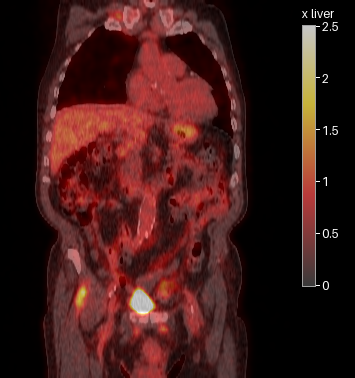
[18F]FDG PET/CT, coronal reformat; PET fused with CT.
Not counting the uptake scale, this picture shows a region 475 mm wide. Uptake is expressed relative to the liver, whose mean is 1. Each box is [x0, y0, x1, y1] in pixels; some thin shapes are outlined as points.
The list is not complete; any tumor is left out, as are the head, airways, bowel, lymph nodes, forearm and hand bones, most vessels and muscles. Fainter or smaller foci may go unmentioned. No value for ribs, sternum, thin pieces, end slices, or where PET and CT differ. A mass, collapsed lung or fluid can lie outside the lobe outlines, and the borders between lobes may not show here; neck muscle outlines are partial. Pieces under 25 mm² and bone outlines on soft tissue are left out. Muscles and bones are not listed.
The plane lies in the middle of the trunk.
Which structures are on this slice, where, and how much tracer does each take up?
| Structure | Location | Uptake |
|---|---|---|
| urinary bladder | [127, 294, 153, 311] | peak over 2.5 x liver, where the scale ends |
| liver | [49, 103, 174, 174] | mean uptake on this slice 1.0 times the whole liver's mean |
| left lower lobe | [229, 131, 232, 136] | - |
| right lower lobe | [102, 100, 115, 102] | - |
| right middle lobe | [57, 69, 128, 108] | mean uptake 0.3 times the liver's |
| left upper lobe | outline 178,34 196,34 202,46 206,47 210,55 213,56 216,65 219,66 221,77 227,87 227,99 230,103 228,115 231,130 225,130 224,127 218,127 217,124 214,124 219,115 219,106 214,96 212,84 201,74 198,74 197,71 194,71 192,66 188,65 188,62 181,58 171,46 168,46 167,37 177,37 | mean uptake 0.2 times the liver's |
| right upper lobe | [68, 28, 137, 71] | mean uptake 0.2 times the liver's |
| pancreas | [121, 150, 141, 183] and [170, 147, 184, 158] | mean uptake 0.6 times the liver's |
| stomach | [165, 122, 197, 143] | mean uptake 1.1 times the liver's |
| myocardium | outline 179,78 202,78 203,81 206,81 216,100 217,111 213,118 210,118 209,121 181,121 180,118 173,118 172,115 169,115 165,108 165,100 170,109 178,112 179,116 186,116 187,119 202,119 203,116 207,116 208,112 211,111 211,103 204,87 200,83 188,83 187,86 178,86 177,81 | mean uptake 0.6 times the liver's |
| right atrium | [127, 72, 158, 108] | mean uptake 0.8 times the liver's |
| left ventricle | [164, 84, 210, 118] | mean uptake 0.7 times the liver's |
| aorta | [138, 41, 167, 83] and [138, 194, 155, 233] | mean uptake 0.8 times the liver's |
| left external iliac or femoral artery | [186, 294, 202, 321] | - |
| right common iliac artery | [132, 234, 143, 246] | - |
| right external iliac or femoral artery | [107, 284, 115, 296] | - |
| left femoral vein | [184, 303, 194, 327] | - |
| right external iliac or femoral vein | [107, 297, 115, 330] | - |
| inferior vena cava | [135, 106, 145, 111] | - |
| portal and splenic vein | outline 117,128 123,131 124,137 130,137 131,141 136,141 137,144 140,144 141,149 139,152 137,152 136,149 130,149 129,146 125,146 121,140 117,140 115,133 and [165, 153, 169, 158] | - |
| pulmonary artery | [161, 56, 184, 74] | mean uptake 0.7 times the liver's |
A focus of increased uptake lies in the right iliopsoas, at [81, 291, 84, 293]; peak uptake 2.1 times the liver's mean.